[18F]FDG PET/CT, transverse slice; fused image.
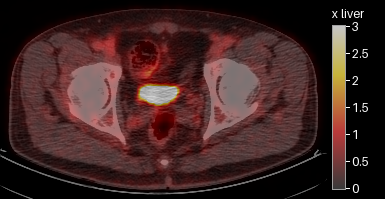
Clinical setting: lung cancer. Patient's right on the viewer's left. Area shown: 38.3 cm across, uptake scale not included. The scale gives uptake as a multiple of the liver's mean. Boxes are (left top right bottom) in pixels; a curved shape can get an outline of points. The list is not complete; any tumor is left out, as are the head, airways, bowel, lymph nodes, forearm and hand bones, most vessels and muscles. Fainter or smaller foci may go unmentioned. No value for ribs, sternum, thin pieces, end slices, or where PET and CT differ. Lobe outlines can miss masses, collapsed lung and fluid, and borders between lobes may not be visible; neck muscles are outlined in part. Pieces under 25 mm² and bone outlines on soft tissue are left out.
The slice passes through the pelvis.
On this slice:
Left external iliac or femoral artery: (221 38 233 48)
Right external iliac or femoral artery: (93 41 102 50)
Left external iliac or femoral vein: (210 44 221 57)
Right external iliac or femoral vein: (102 46 114 58)
Left gluteus maximus: (181 116 298 171); mean uptake 0.3 times the liver's
Right gluteus maximus: (29 116 148 173); mean uptake 0.3 times the liver's
Left gluteus medius: (270 64 303 120); mean uptake 0.3 times the liver's
Right gluteus medius: (21 61 52 118); mean uptake 0.3 times the liver's
Left gluteus minimus: (261 59 283 112)
Right gluteus minimus: outline 49,67 52,69 54,83 71,117 57,108 46,86 45,77
Left iliopsoas: (226 37 265 61); mean uptake 0.2 times the liver's
Right iliopsoas: (61 39 99 62); mean uptake 0.4 times the liver's
Left hip bone around the acetabulum: (203 59 256 139); mean uptake 0.3 times the liver's
Right hip bone around the acetabulum: (70 63 123 141); mean uptake 0.4 times the liver's
Coccyx or lowest sacrum: (161 160 167 165)
Left femur: (219 69 259 109); mean uptake 0.1 times the liver's
Right femur: (67 73 107 112); mean uptake 0.2 times the liver's
There is increased uptake at (139 85 177 104) (peak above 3 times the liver's mean, the top of the scale).